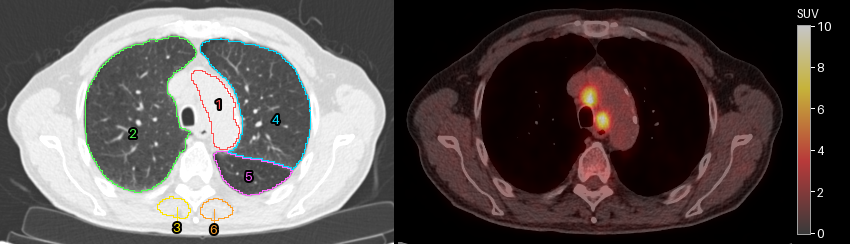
18F-FDG PET/CT, axial slice (lung window); CT on the left, PET fused with CT on the right.
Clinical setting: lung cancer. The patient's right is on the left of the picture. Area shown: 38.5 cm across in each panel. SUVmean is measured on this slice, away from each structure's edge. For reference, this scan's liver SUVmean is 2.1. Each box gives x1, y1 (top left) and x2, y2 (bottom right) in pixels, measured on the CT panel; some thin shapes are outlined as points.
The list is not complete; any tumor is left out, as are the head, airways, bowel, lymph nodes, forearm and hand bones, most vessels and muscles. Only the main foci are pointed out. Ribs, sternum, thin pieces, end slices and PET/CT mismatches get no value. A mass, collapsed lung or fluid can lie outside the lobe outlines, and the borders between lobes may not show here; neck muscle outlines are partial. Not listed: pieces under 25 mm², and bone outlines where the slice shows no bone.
The slice passes through the chest.
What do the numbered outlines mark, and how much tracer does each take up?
1: aorta, SUVmean about 1.7, below the liver
2: right upper lobe, SUVmean about 0.3, well below the liver
3: right deep back muscles, SUVmean about 0.8
4: left upper lobe, SUVmean about 0.3, well below the liver
5: left lower lobe, SUVmean about 0.4, well below the liver
6: left deep back muscles, SUVmean about 0.7
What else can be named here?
Left scapula: outline 346,134 353,135 352,140 336,148 328,174 303,201 303,211 289,215 292,208 314,188 328,169 333,157 335,138
Right scapula: outline 41,136 58,138 69,174 94,198 103,214 94,212 92,199 67,175 61,154 55,148 45,145 40,139
Sternum: x1=180 y1=21 x2=219 y2=37
Vertebra: x1=180 y1=142 x2=212 y2=183 and x1=176 y1=185 x2=215 y2=209; SUVmean about 1.9
Right ribs: x1=77 y1=84 x2=85 y2=118 and x1=79 y1=139 x2=88 y2=164 and x1=96 y1=179 x2=116 y2=197 and x1=146 y1=187 x2=165 y2=200
Left ribs: x1=311 y1=94 x2=318 y2=133 and x1=299 y1=153 x2=312 y2=178 and x1=265 y1=185 x2=290 y2=203
A focus of increased uptake lies in the chest, near the midline, next to the aorta, at x1=181 y1=85 x2=212 y2=132; peak over SUV 10, where the scale ends.